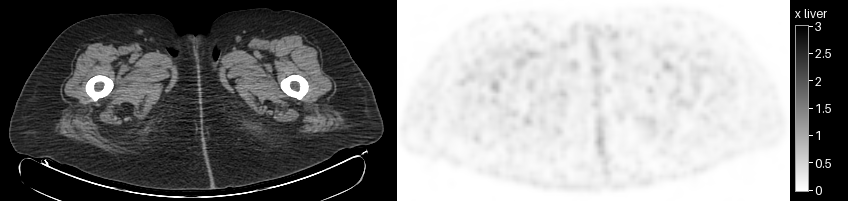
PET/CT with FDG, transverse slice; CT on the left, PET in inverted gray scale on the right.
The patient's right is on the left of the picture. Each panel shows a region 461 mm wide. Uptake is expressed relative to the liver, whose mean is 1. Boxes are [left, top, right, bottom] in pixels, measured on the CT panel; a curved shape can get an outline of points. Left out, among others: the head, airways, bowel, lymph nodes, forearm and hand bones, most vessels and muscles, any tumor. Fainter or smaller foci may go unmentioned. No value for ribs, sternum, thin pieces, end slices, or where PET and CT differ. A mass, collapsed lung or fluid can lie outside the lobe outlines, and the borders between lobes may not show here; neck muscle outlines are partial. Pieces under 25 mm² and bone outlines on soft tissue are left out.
Upper thighs.
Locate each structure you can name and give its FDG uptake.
Anatomy and uptake:
Left gluteus maximus: [307, 114, 330, 131]; mean uptake 0.2 times the liver's
Right gluteus maximus: [67, 115, 114, 148]; mean uptake 0.2 times the liver's
Left femur: [281, 75, 308, 99]; mean uptake 0.3 times the liver's
Right femur: [85, 75, 112, 100]; mean uptake 0.5 times the liver's